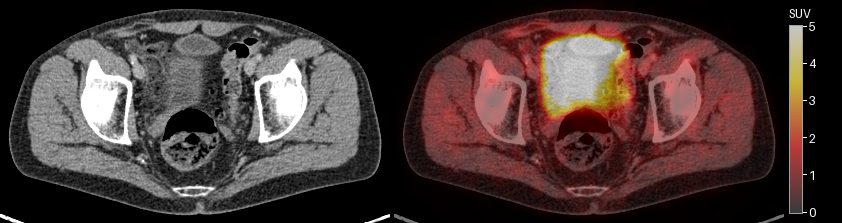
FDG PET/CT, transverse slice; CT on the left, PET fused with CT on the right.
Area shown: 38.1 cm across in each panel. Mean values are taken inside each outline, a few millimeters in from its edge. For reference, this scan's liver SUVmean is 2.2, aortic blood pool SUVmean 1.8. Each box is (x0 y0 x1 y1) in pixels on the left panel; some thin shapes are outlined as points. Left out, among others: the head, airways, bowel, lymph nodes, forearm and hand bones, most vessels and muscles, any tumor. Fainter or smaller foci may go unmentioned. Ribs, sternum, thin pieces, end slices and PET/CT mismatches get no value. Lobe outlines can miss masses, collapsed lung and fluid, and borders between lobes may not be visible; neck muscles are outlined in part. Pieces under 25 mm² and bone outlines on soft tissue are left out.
The slice passes through the pelvis.
On this slice:
- Bladder: (162 40 216 105); peak above the display maximum of SUV 5
- Left external iliac or femoral artery: (255 53 262 59)
- Right external iliac or femoral artery: (128 54 136 64)
- Left external iliac vein: (244 57 256 75)
- Right external iliac or femoral vein: (132 62 143 78)
- Left gluteus maximus: outline 351,130 354,130 354,149 340,163 281,173 240,192 224,192 238,174 264,157 289,148 325,145; mean SUV 0.7
- Right gluteus maximus: outline 34,127 60,147 88,148 140,168 167,188 167,195 157,195 111,176 46,163 32,147; mean SUV 0.7
- Left gluteus medius: (306 65 356 141); mean SUV 0.9
- Right gluteus medius: (31 73 73 142); mean SUV 1.1
- Left gluteus minimus: (295 65 325 132); mean SUV 0.9
- Right gluteus minimus: (60 70 91 133); mean SUV 0.9
- Left iliopsoas muscle: (258 40 314 73); mean SUV 1.0
- Right iliopsoas muscle: (77 42 127 75); mean SUV 0.9
- Left iliac bone and acetabulum: (255 59 307 142); mean SUV 0.8
- Right iliac bone and acetabulum: (81 60 131 144); mean SUV 0.8
- Coccyx or lowest sacrum: (177 187 210 195)
Increased uptake in or close to the bladder lies at (150 36 229 112); peak above the display maximum of SUV 5.